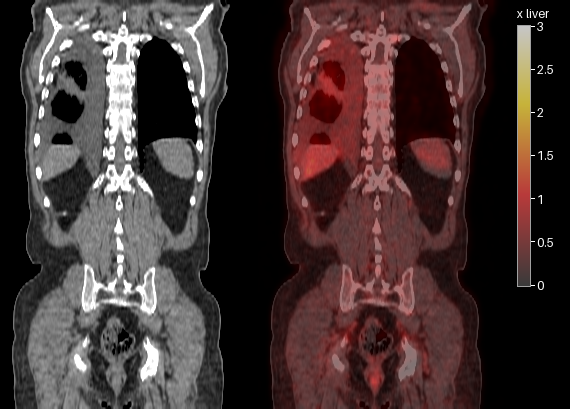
[18F]FDG PET/CT, coronal view; CT on the left, PET fused with CT on the right.
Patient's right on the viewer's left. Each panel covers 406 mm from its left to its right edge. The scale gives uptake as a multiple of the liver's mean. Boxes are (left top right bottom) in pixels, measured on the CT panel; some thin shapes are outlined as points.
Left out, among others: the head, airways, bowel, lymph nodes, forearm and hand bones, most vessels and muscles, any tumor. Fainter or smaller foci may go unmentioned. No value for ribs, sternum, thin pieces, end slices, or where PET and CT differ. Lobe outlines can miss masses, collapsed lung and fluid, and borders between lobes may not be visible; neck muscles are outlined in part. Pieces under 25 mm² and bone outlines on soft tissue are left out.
The plane lies in the back part of the trunk.
| Structure | Location | Uptake |
|---|---|---|
| liver | (42 147 80 180) | here 1.0 times the whole liver's mean |
| left lower lobe | (138 37 196 158) | mean uptake 0.2 times the liver's |
| right lower lobe | (53 97 80 121) and (60 137 68 143) | - |
| spleen | (153 137 193 177) | mean uptake 0.6 times the liver's |
| left deep back muscles | (122 190 160 283) and (127 9 145 33) | mean uptake 0.3 times the liver's |
| right deep back muscles | (78 197 116 280) and (102 9 120 33) | mean uptake 0.4 times the liver's |
| left gluteus maximus | (166 300 203 408) | mean uptake 0.3 times the liver's |
| right gluteus maximus | (30 290 73 408) | mean uptake 0.3 times the liver's |
| left gluteus medius | (156 269 178 308) | mean uptake 0.3 times the liver's |
| right gluteus medius | (64 262 82 299) | mean uptake 0.3 times the liver's |
| left ilium | (142 269 156 314) | mean uptake 0.4 times the liver's |
| left hip bone | (141 337 158 380) | mean uptake 0.2 times the liver's |
| right ilium | (82 265 96 311) | mean uptake 0.5 times the liver's |
| right ischium | (75 353 85 371) | - |
| right hip bone | (83 340 87 346) | - |
| sacrum | (93 281 143 308) | mean uptake 0.4 times the liver's |
| left scapula | outline 206,6 211,6 210,11 194,31 194,36 200,47 203,66 204,93 201,96 202,69 197,44 188,30 184,30 183,27 168,27 168,22 171,25 195,25 198,19 201,18 203,9 | - |
| right scapula | outline 47,9 50,9 52,18 56,22 77,22 80,16 82,16 82,21 79,22 77,27 58,28 53,43 41,62 43,80 40,83 40,62 54,33 | - |
| vertebrae (parts of 16 levels) | (123 12 125 21) and (119 25 127 33) and (105 34 138 46) and (112 44 116 61) and (126 47 131 65) and (111 66 131 80) and (109 81 131 96) and (109 97 131 111) and (110 112 131 127) and (109 128 118 143) and (122 128 130 143) and (108 147 114 158) and (124 147 130 158) and (106 165 133 189) and (104 184 109 193) and (130 184 134 193) and (116 197 121 208) and (115 219 121 233) and (116 237 122 249) and (117 256 123 261) and (117 265 121 274) | mean uptake 0.6 times the liver's |
| right ribs | (78 25 88 30) and (93 31 103 40) and (60 41 70 49) and (103 47 111 55) and (52 56 58 68) and (107 59 111 71) and (46 75 52 83) and (106 75 109 83) and (42 91 47 99) and (39 106 43 118) and (105 128 108 136) and (34 134 39 146) and (103 147 107 155) and (36 169 40 177) and (94 175 103 186) and (44 197 48 205) | - |
| left ribs | (140 34 151 43) and (173 44 182 52) and (132 47 139 55) and (184 62 189 71) and (130 62 134 71) and (188 81 193 90) and (193 97 197 105) and (133 112 134 121) and (195 116 200 127) and (132 128 134 136) and (197 140 202 152) and (132 147 136 155) and (198 172 202 180) and (138 178 146 189) and (191 197 194 205) | - |